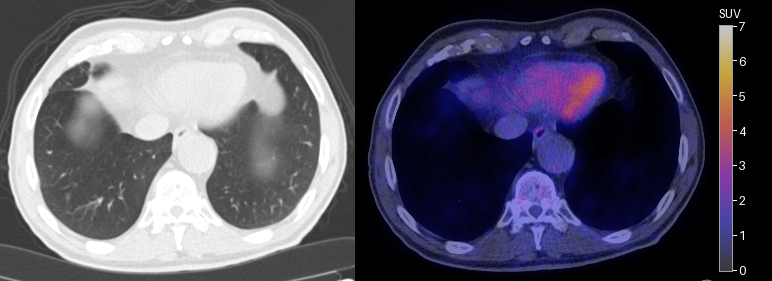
[18F]FDG PET/CT, axial view (lung window); left: CT; right: fused PET/CT.
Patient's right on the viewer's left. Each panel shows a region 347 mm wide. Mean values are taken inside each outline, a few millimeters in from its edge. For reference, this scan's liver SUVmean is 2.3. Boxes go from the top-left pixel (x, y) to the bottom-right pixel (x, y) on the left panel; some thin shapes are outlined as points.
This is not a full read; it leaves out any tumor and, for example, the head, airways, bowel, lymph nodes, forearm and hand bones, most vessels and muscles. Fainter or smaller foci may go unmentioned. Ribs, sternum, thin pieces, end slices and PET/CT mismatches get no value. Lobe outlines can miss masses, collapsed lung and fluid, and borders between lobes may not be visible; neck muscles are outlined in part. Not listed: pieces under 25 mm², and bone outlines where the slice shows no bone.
Lower chest and upper abdomen.
Outlined structures:
- Liver: (100, 79) to (131, 103)
- Left lower lobe: (200, 64) to (319, 229); SUVmean 0.3, well below the liver
- Right lower lobe: (34, 88) to (171, 240); SUVmean 0.4, well below the liver
- Right middle lobe: (49, 61) to (107, 92)
- Left upper lobe: (240, 42) to (291, 72); SUVmean 0.2, well below the liver
- Myocardium: (192, 62) to (247, 120); SUVmean 2.9, above the liver
- Left ventricle: (218, 68) to (241, 97)
- Right ventricle: (155, 62) to (219, 107); SUVmean 2.3, similar to the liver
- Aorta: (178, 134) to (216, 172); SUVmean 1.3, below the liver
- Inferior vena cava: (135, 113) to (168, 138); SUVmean 1.4, below the liver
- Left deep back muscles: (183, 228) to (239, 252); SUVmean 0.9
- Right deep back muscles: (120, 230) to (173, 257); SUVmean 0.8
- Vertebrae (parts of two levels): (151, 171) to (207, 232) and (174, 227) to (184, 247); SUVmean 1.6
- Right ribs: (28, 90) to (40, 126) and (26, 156) to (36, 187) and (137, 203) to (155, 226) and (38, 205) to (59, 232) and (86, 242) to (113, 252)
- Left ribs: (303, 68) to (322, 101) and (320, 134) to (328, 169) and (295, 190) to (314, 220) and (199, 201) to (222, 224) and (245, 230) to (271, 241)